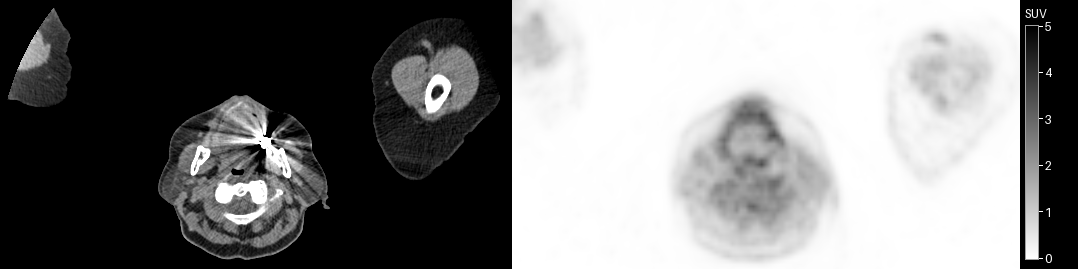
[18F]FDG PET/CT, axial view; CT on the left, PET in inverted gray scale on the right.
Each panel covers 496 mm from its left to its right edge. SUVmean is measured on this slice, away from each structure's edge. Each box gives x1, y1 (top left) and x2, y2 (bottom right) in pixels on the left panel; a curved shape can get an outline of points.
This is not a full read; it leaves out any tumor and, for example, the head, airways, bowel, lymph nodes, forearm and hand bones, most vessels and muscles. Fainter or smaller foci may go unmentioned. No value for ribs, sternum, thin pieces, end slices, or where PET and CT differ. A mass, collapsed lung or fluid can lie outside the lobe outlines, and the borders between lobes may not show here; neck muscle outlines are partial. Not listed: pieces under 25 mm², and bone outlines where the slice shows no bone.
Level of the upper cervical spine.
Left humerus x1=425 y1=74 x2=450 y2=113: mean SUV 0.9. Cervical vertebrae (parts of two levels) x1=250 y1=181 x2=266 y2=203 and x1=216 y1=184 x2=231 y2=203 and x1=230 y1=184 x2=249 y2=197 and x1=275 y1=190 x2=281 y2=197 and x1=224 y1=207 x2=265 y2=223: mean SUV 2.4.